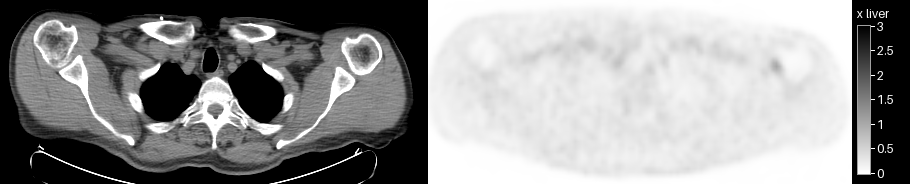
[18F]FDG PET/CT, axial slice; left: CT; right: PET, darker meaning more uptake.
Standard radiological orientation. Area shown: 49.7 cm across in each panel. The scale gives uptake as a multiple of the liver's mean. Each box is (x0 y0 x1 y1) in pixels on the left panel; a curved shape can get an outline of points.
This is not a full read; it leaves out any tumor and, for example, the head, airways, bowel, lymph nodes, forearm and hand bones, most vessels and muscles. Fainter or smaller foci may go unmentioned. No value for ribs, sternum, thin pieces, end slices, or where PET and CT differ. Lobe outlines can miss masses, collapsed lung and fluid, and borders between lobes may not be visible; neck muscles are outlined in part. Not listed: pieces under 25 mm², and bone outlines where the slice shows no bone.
The slice passes through the thoracic inlet.
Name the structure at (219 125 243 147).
Left deep back muscles, mean uptake 0.3 times the liver's.
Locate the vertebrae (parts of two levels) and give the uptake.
At (199 78 232 101) and outline 204,103 208,103 206,112 215,120 224,109 222,104 226,104 230,112 241,119 244,128 229,122 223,124 215,134 213,148 213,134 205,122 184,125; mean uptake 0.4 times the liver's.
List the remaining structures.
Right ribs: (140 64 159 79) and (130 94 142 111) and outline 198,99 197,107 188,114 183,122 181,121 161,132 148,127 153,124 169,124 176,121
Right scapula: outline 79,55 87,68 88,95 96,113 116,129 131,136 133,143 118,137 100,122 80,88 61,75 60,69; mean uptake 0.3 times the liver's
Right clavicle: (141 20 190 42); mean uptake 0.3 times the liver's
Right humerus: (34 20 77 68); mean uptake 0.2 times the liver's
Right deep back muscles: (179 124 209 147); mean uptake 0.3 times the liver's
Right upper lobe: (140 63 200 120); mean uptake 0.2 times the liver's
Left ribs: (263 64 282 80) and (283 95 292 111) and outline 232,100 252,120 278,127 273,131 263,133 247,125 236,112 232,112 230,107
Left scapula: outline 337,67 353,76 351,87 334,100 311,129 298,139 278,147 280,140 295,138 309,128 325,110; mean uptake 0.3 times the liver's
Left clavicle: (233 24 275 41); mean uptake 0.2 times the liver's
Left humerus: (342 33 381 75); mean uptake 0.2 times the liver's
Left upper lobe: (229 61 283 121); mean uptake 0.2 times the liver's